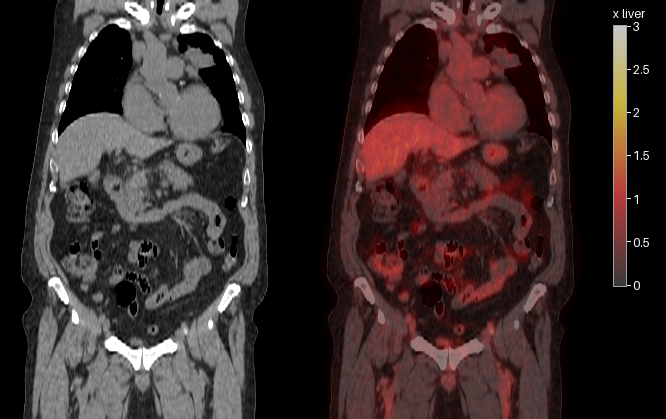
[18F]FDG PET/CT, coronal view; left: CT; right: fused PET/CT.
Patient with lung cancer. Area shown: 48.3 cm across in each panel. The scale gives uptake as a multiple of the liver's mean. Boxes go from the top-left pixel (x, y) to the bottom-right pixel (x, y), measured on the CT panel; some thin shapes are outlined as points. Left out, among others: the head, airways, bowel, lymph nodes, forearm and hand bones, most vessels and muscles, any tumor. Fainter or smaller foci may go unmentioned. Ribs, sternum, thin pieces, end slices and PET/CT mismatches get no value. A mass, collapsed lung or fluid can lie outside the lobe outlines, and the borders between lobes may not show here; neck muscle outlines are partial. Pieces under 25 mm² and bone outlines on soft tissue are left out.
The plane lies in the middle of the trunk.
The urinary bladder is at (130, 338) to (142, 346). Gallbladder at (89, 172) to (98, 180). The liver is at (57, 113) to (172, 187), mean uptake on this slice 1.0 times the whole liver's mean. Left lower lobe: (222, 116) to (245, 143). Right lower lobe at (58, 116) to (77, 133). Right middle lobe, (63, 78) to (125, 115), mean uptake 0.3 times the liver's. Left upper lobe, outline (182, 34) (207, 34) (213, 46) (217, 47) (218, 50) (222, 50) (234, 81) (234, 90) (237, 94) (240, 115) (236, 115) (235, 118) (227, 118) (224, 121) (221, 103) (216, 99) (212, 88) (209, 87) (207, 81) (203, 80) (200, 74) (201, 69) (213, 69) (217, 65) (214, 62) (215, 53) (208, 52) (207, 49) (204, 52) (203, 47) (196, 40) (188, 43) (192, 38) (182, 37) and (179, 44) to (185, 52), mean uptake 0.2 times the liver's. Right upper lobe, (74, 25) to (131, 80), mean uptake 0.2 times the liver's. Pancreas, (124, 178) to (147, 212) and (160, 163) to (193, 190), mean uptake 0.5 times the liver's. The stomach is at (176, 144) to (202, 165), mean uptake 0.8 times the liver's. The myocardium is at outline (189, 84) (202, 84) (203, 88) (207, 88) (217, 100) (220, 109) (220, 121) (214, 130) (211, 133) (206, 133) (205, 137) (197, 137) (196, 140) (176, 137) (176, 134) (171, 133) (167, 127) (167, 116) (171, 119) (172, 124) (176, 128) (180, 128) (181, 131) (202, 131) (213, 121) (214, 109) (207, 96) (203, 96) (202, 93) (189, 93) (188, 96) (181, 96) (182, 88) (188, 88), mean uptake 0.4 times the liver's. Right atrium, (123, 81) to (161, 130), mean uptake 0.7 times the liver's. Left ventricle (167, 94) to (213, 130): mean uptake 0.7 times the liver's. The aorta is at (141, 41) to (170, 99), mean uptake 0.7 times the liver's. Left external iliac or femoral artery at (181, 322) to (188, 334). Right external iliac artery at (99, 316) to (104, 321). The left external iliac or femoral vein is at (175, 328) to (183, 343). Right external iliac or femoral vein: (102, 319) to (109, 330). Portal and splenic vein: (132, 172) to (146, 183) and (161, 181) to (168, 187) and (116, 147) to (121, 152). Pulmonary artery (164, 59) to (182, 77): mean uptake 0.7 times the liver's. The left gluteus minimus is at (228, 300) to (234, 309). The left iliopsoas is at (189, 291) to (223, 365), mean uptake 0.2 times the liver's. Right iliopsoas (65, 297) to (99, 365): mean uptake 0.3 times the liver's. The left pubic bone is at (143, 341) to (175, 368), mean uptake 0.4 times the liver's. Left ilium, (219, 285) to (239, 312), mean uptake 0.3 times the liver's. The right pubic bone is at (105, 338) to (140, 368), mean uptake 0.3 times the liver's. Right ilium, (49, 278) to (68, 302) and (72, 310) to (77, 321), mean uptake 0.3 times the liver's. Left clavicle: (178, 3) to (194, 18) and (171, 16) to (174, 24). The right clavicle is at (125, 3) to (148, 24), mean uptake 0.3 times the liver's. Right ribs at (111, 19) to (130, 27) and (90, 31) to (96, 40) and (79, 50) to (85, 55) and (71, 66) to (76, 74) and (66, 84) to (70, 93) and (59, 103) to (65, 112) and (52, 131) to (57, 143) and (50, 159) to (57, 171). The left ribs are at (184, 25) to (201, 33) and (214, 41) to (221, 46) and (227, 56) to (231, 65) and (233, 75) to (238, 83) and (238, 94) to (243, 102) and (242, 113) to (248, 124) and (246, 141) to (251, 152) and (244, 169) to (249, 183).